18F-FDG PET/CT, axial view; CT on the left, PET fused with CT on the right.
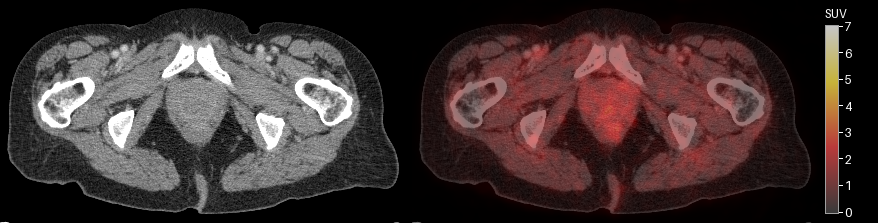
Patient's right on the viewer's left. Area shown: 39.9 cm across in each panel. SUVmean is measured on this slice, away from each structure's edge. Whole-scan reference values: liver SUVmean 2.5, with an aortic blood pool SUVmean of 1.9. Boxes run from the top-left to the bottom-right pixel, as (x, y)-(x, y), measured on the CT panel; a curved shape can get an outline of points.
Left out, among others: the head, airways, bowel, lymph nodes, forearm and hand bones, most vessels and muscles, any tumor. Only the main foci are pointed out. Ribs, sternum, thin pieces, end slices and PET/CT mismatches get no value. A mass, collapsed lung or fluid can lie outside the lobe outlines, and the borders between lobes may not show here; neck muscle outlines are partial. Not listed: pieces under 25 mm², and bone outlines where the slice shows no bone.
The slice passes through the pelvis.
| Structure | Location | Uptake |
|---|---|---|
| left gluteus maximus | (226, 133)-(340, 190) | mean SUV 1.0 |
| right gluteus maximus | (67, 133)-(176, 189) | mean SUV 0.9 |
| left iliopsoas muscle | (278, 54)-(306, 73) | mean SUV 1.0 |
| right iliopsoas muscle | (73, 51)-(108, 72) | mean SUV 1.0 |
| left pubis | (197, 44)-(233, 90) | mean SUV 1.3 |
| left ischium | (257, 113)-(283, 149) | mean SUV 1.0 |
| right ischium | (109, 110)-(133, 147) | mean SUV 1.1 |
| right pubis | (163, 44)-(193, 78) | mean SUV 1.3 |
| left femur | (294, 77)-(351, 125) | mean SUV 0.6 |
| right femur | (38, 76)-(94, 128) | mean SUV 0.6 |